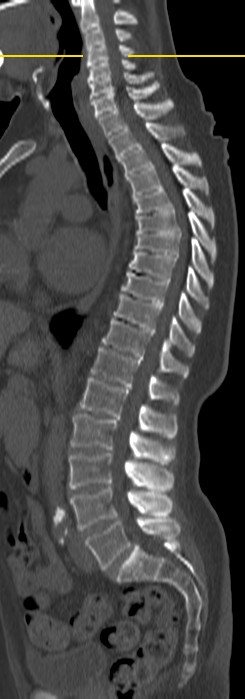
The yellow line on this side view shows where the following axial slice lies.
The line runs through the body of C4.
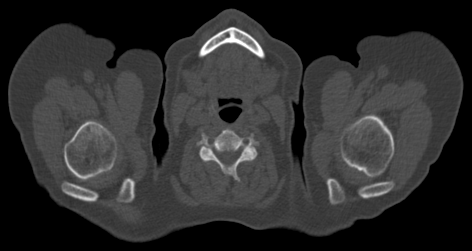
Transverse CT slice, bone window.
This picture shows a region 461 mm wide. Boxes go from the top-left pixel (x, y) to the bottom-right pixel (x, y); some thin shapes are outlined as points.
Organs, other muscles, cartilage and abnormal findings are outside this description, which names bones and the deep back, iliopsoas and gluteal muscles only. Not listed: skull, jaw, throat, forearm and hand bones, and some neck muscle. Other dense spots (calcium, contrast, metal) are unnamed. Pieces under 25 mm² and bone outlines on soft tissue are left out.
C4 vertebra at outline (251, 133) (258, 144) (251, 144) (249, 147) (257, 151) (257, 155) (252, 159) (244, 159) (235, 166) (235, 172) (240, 179) (238, 181) (224, 173) (217, 161) (201, 158) (199, 153) (212, 153) (225, 166) (230, 166) (244, 152) (245, 146) (250, 142) (247, 137) and (213, 130) to (244, 150) and (198, 134) to (207, 144). The part of C5 is at (201, 146) to (212, 153). Left clavicle: (326, 179) to (343, 203). The right clavicle is at (118, 179) to (135, 201). Left humerus: (341, 114) to (394, 177). Right humerus at (64, 120) to (116, 180). Left scapula: (358, 181) to (394, 198). Right scapula at (62, 182) to (97, 201).